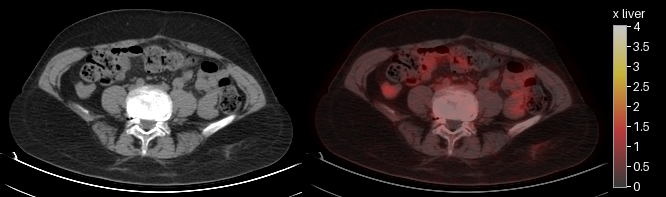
[18F]FDG PET/CT, axial view; CT on the left, PET fused with CT on the right.
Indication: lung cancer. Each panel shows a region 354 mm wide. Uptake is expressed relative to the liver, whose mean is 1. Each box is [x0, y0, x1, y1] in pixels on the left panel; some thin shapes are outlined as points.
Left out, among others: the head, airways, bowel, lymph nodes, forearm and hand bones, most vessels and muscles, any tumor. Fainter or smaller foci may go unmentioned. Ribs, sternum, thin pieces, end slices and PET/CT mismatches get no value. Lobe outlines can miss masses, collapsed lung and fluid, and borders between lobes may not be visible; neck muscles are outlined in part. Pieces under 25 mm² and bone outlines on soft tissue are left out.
Lower abdomen, at the iliac crests.
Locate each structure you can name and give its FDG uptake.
On this slice:
- Left common iliac artery: [162, 83, 168, 89]
- Right common iliac artery: [136, 79, 143, 85]
- Left common iliac vein: [147, 85, 163, 89]
- Right common iliac vein: [130, 85, 136, 89]
- Left deep back muscles: [150, 134, 198, 158]; mean uptake 0.3 times the liver's
- Right deep back muscles: [94, 126, 138, 155]; mean uptake 0.3 times the liver's
- Left psoas: [171, 89, 194, 116]; mean uptake 0.3 times the liver's
- Right psoas: [102, 86, 125, 113]; mean uptake 0.4 times the liver's
- Left ilium: [204, 116, 233, 133]
- Vertebrae (parts of two levels): [128, 104, 168, 119] and [161, 106, 166, 111] and [126, 119, 138, 126] and [156, 119, 169, 133] and outline 134,126 144,132 157,127 163,134 150,139 145,152 142,153 142,140 126,131